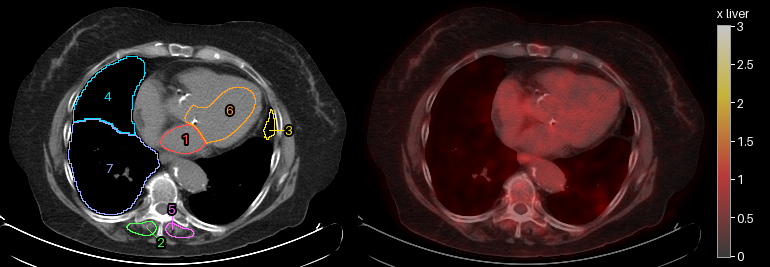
PET/CT with FDG, axial view; CT on the left, PET fused with CT on the right.
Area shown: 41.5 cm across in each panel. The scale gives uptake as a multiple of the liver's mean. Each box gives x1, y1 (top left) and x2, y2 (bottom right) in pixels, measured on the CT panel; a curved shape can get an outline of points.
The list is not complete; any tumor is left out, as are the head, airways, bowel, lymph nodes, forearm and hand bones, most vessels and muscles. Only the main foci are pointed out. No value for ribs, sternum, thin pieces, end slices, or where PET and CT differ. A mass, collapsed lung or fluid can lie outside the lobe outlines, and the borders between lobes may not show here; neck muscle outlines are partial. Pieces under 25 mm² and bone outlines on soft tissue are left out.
The slice passes through the chest.
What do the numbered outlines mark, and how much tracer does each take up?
1: left atrium, mean uptake 0.7 times the liver's
2: right deep back muscles, mean uptake 0.4 times the liver's
3: left upper lobe
4: right middle lobe, mean uptake 0.3 times the liver's
5: left deep back muscles, mean uptake 0.4 times the liver's
6: left ventricle, mean uptake 0.7 times the liver's
7: right lower lobe, mean uptake 0.3 times the liver's
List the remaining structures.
Left lower lobe: x1=190 y1=138 x2=272 y2=222; mean uptake 0.3 times the liver's
Myocardium: outline 236,79 246,81 258,89 261,96 260,113 248,131 235,143 222,148 210,148 206,144 227,138 247,120 255,108 255,95 247,87 232,86 222,91 206,106 198,106 193,101 212,87; mean uptake 0.6 times the liver's
Right atrium: x1=133 y1=79 x2=165 y2=142; mean uptake 0.7 times the liver's
Right ventricle: x1=170 y1=68 x2=235 y2=99; mean uptake 0.6 times the liver's
Aorta: x1=173 y1=160 x2=208 y2=191 and x1=169 y1=103 x2=173 y2=107; mean uptake 0.7 times the liver's
Sternum: x1=168 y1=44 x2=193 y2=56
Vertebrae (parts of two levels): x1=135 y1=177 x2=187 y2=226 and x1=157 y1=222 x2=162 y2=236
Right ribs: x1=93 y1=53 x2=117 y2=71 and x1=68 y1=90 x2=78 y2=111 and x1=64 y1=118 x2=69 y2=145 and x1=63 y1=158 x2=73 y2=188 and outline 79,204 94,214 103,217 117,217 125,214 130,214 130,216 124,220 114,222 95,220 88,216
Left ribs: x1=242 y1=65 x2=268 y2=90 and x1=274 y1=111 x2=281 y2=135 and x1=270 y1=152 x2=278 y2=172 and x1=247 y1=187 x2=268 y2=214 and outline 179,201 182,203 183,209 195,219 215,227 224,228 212,231 194,225 177,206